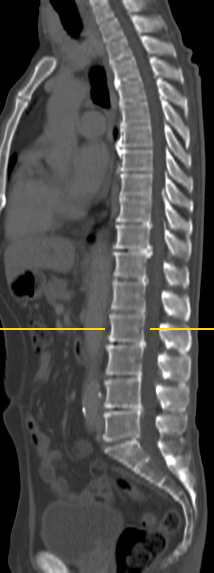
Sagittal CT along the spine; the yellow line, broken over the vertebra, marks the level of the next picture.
The line crosses the L2 vertebral body.
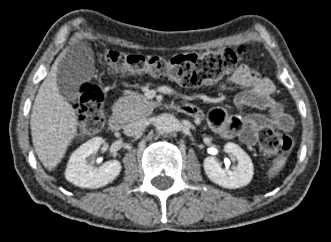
Transverse CT slice, soft-tissue window.
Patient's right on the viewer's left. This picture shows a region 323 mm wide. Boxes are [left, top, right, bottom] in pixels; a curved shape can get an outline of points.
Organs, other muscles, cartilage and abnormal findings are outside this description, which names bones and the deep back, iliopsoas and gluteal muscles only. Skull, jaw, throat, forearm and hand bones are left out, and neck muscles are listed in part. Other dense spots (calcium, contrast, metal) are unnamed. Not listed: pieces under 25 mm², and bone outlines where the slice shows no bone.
L2 vertebra at outline 155,142 168,142 177,148 181,156 179,177 191,187 182,187 167,195 165,221 162,221 160,198 145,189 138,189 145,181 143,153. Left 9th rib: [280, 68, 291, 86]. Left 10th rib: [299, 101, 305, 115]. Left 11th rib at [300, 145, 305, 158]. The left 12th rib is at [266, 188, 278, 195]. The right 9th rib is at [34, 65, 44, 81]. Right 10th rib at [25, 99, 30, 114]. Right 11th rib: [29, 152, 34, 166]. Right 12th rib at [60, 187, 71, 194]. Left deep back muscles: [169, 192, 241, 223]. The right deep back muscles are at [85, 195, 159, 223]. Left psoas: [186, 150, 201, 180]. Right psoas at [125, 152, 136, 181].